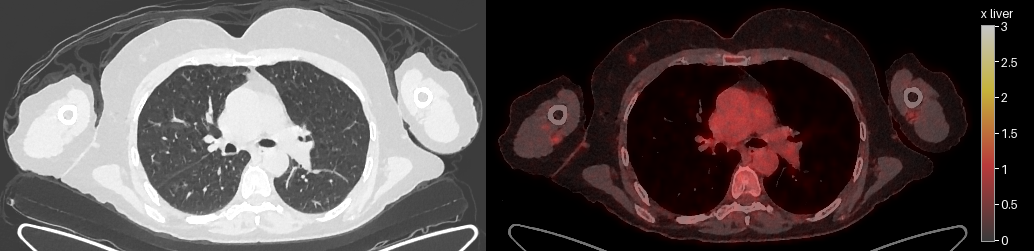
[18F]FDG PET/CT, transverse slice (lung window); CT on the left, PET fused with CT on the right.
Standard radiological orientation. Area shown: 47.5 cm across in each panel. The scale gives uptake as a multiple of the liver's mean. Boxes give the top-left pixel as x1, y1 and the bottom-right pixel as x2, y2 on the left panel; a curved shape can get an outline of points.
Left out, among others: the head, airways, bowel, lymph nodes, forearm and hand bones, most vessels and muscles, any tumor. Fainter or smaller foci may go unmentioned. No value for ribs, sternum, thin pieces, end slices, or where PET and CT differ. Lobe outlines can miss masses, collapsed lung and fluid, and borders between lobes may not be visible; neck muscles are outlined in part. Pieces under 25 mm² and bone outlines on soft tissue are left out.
Chest.
The left lower lobe is at x1=274 y1=153 x2=366 y2=213, mean uptake 0.2 times the liver's. The right lower lobe is at x1=153 y1=150 x2=250 y2=215, mean uptake 0.2 times the liver's. Left upper lobe, x1=256 y1=61 x2=370 y2=156, mean uptake 0.1 times the liver's. Right upper lobe, x1=136 y1=64 x2=249 y2=185, mean uptake 0.1 times the liver's. Aorta x1=227 y1=87 x2=258 y2=118 and x1=264 y1=150 x2=289 y2=175: mean uptake 0.9 times the liver's. Pulmonary artery, outline 267,97 279,101 283,124 292,139 309,146 305,160 296,159 265,130 251,139 229,137 258,111, mean uptake 0.9 times the liver's. The left deep back muscles are at x1=263 y1=212 x2=291 y2=227, mean uptake 0.3 times the liver's. Right deep back muscles x1=221 y1=212 x2=252 y2=228: mean uptake 0.4 times the liver's. Left humerus, x1=414 y1=87 x2=433 y2=107, mean uptake 0.2 times the liver's. The right humerus is at x1=58 y1=104 x2=77 y2=124, mean uptake 0.2 times the liver's. The right scapula is at x1=148 y1=208 x2=163 y2=221. Sternum: x1=230 y1=55 x2=257 y2=65. The vertebrae (parts of two levels) are at x1=241 y1=167 x2=270 y2=196 and x1=227 y1=203 x2=273 y2=218 and x1=256 y1=217 x2=260 y2=225, mean uptake 0.9 times the liver's. Right ribs at x1=133 y1=95 x2=146 y2=120 and x1=132 y1=148 x2=138 y2=167 and x1=146 y1=183 x2=160 y2=205 and x1=187 y1=210 x2=227 y2=222. The left ribs are at x1=344 y1=80 x2=363 y2=100 and x1=370 y1=123 x2=376 y2=140 and x1=363 y1=158 x2=371 y2=180 and x1=315 y1=200 x2=349 y2=221.